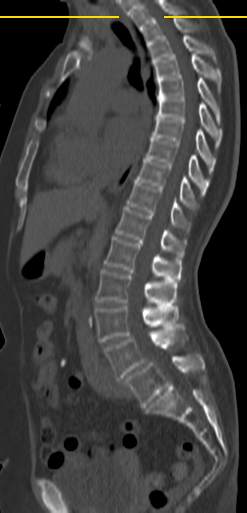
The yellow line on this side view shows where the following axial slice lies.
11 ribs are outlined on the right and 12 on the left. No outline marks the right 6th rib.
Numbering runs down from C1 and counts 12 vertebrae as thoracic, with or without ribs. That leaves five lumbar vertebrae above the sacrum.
The slice is at T2.
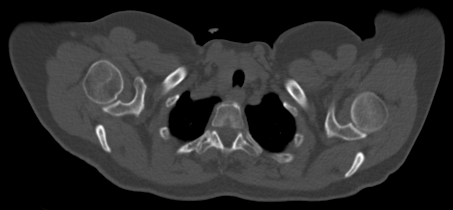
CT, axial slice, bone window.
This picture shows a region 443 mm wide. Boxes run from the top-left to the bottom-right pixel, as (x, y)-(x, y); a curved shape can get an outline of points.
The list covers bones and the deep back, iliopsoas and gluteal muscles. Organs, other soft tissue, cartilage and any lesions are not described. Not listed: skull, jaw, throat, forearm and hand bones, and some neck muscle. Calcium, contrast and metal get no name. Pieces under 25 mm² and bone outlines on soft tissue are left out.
Labeled structures:
T2: (213, 102)-(242, 127) and (222, 147)-(229, 152)
Part of T3: (230, 133)-(258, 155) and (196, 132)-(222, 152)
Left rib 1: (283, 102)-(296, 115)
Left rib 2: (294, 133)-(302, 146)
Left rib 3: (271, 153)-(292, 161) and (246, 132)-(262, 152)
Right rib 1: (167, 95)-(178, 106)
Right rib 2: (160, 127)-(169, 138)
Right rib 3: (177, 132)-(206, 152)
Left clavicle: (286, 80)-(308, 110)
Right clavicle: (159, 68)-(185, 97)
Left humerus: (350, 91)-(388, 133)
Right humerus: (83, 60)-(123, 106)
Left scapula: (325, 103)-(367, 140) and (345, 152)-(365, 176)
Right scapula: (101, 78)-(145, 116) and (94, 124)-(109, 151)
Left paraspinal muscles: (230, 152)-(255, 171)
Right paraspinal muscles: (194, 149)-(219, 169)